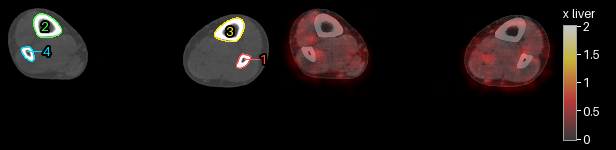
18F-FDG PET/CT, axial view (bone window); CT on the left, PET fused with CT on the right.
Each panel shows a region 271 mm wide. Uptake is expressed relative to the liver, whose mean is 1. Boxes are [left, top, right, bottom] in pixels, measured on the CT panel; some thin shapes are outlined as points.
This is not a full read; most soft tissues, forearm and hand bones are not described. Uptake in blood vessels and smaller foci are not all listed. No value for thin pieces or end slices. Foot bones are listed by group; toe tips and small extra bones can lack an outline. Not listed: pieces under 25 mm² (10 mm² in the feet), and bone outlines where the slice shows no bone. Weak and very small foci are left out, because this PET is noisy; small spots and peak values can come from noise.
The slice passes through the lower legs.
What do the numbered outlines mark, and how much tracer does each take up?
1: left fibula
2: right tibia, mean uptake 0.1 times the liver's
3: left tibia, mean uptake 0.2 times the liver's
4: right fibula